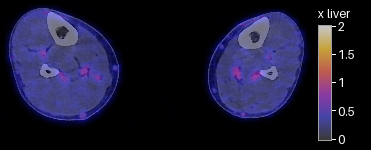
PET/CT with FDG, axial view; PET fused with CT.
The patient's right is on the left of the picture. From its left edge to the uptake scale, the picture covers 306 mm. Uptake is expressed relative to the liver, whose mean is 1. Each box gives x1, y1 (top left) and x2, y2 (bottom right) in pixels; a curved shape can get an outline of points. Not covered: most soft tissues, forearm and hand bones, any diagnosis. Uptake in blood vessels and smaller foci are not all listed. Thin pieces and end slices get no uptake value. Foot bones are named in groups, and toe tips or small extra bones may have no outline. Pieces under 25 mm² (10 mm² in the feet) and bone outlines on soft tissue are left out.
The slice passes through the lower legs.
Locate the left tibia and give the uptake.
At x1=239 y1=16 x2=270 y2=50; mean uptake 0.1 times the liver's.
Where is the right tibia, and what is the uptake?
At x1=47 y1=11 x2=78 y2=47; mean uptake 0.1 times the liver's.
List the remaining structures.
Right fibula: x1=39 y1=63 x2=58 y2=78
Left fibula: x1=260 y1=66 x2=278 y2=79